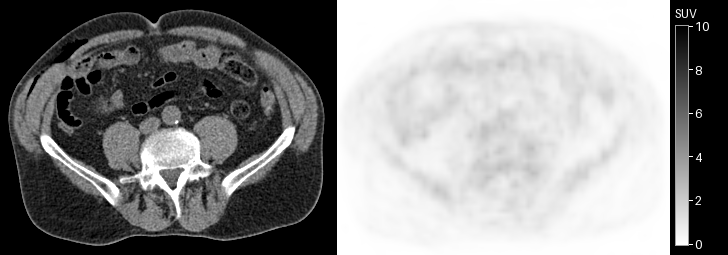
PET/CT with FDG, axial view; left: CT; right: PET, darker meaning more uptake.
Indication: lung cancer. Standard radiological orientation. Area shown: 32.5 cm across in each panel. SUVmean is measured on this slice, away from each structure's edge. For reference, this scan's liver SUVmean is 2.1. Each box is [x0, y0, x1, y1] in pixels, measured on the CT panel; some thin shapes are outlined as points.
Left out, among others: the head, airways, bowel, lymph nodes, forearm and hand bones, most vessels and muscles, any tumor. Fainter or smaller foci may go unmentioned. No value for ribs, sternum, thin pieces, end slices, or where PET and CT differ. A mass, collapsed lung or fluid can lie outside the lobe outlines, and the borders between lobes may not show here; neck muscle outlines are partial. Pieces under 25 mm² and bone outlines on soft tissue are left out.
Level of the iliac crests.
Aorta, [161, 105, 180, 124], SUVmean about 1.7, below the liver. The inferior vena cava is at [139, 117, 160, 133], SUVmean about 1.9, similar to the liver. The left deep back muscles are at [182, 187, 223, 227], SUVmean about 0.9. Right deep back muscles [122, 193, 171, 227]: SUVmean about 0.7. The left gluteus medius is at [253, 176, 266, 183]. The right gluteus medius is at outline 55,164 64,165 88,180 97,188 100,196 93,198 76,189 56,170, SUVmean about 1.0. The left psoas is at [196, 117, 234, 159], SUVmean about 0.9. Right psoas, [106, 124, 138, 167], SUVmean about 0.9. The left ilium is at outline 289,125 294,127 291,143 226,195 221,186 224,177 265,154, SUVmean about 1.4. Right ilium, outline 41,133 48,134 73,162 112,182 120,193 117,204 113,206 91,181 50,155 42,147, SUVmean about 1.3. Vertebra outline 176,130 185,130 197,139 198,158 211,168 208,175 185,180 177,194 178,215 172,196 158,184 142,187 138,181 121,183 122,177 134,176 142,170 141,154 147,145 165,144 167,134: SUVmean about 1.9.